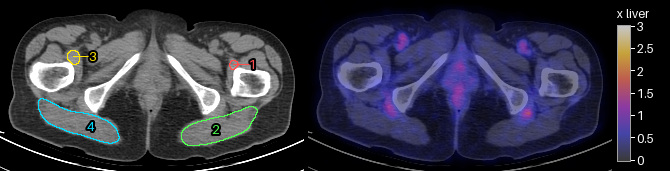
FDG PET/CT, axial slice; CT on the left, PET fused with CT on the right.
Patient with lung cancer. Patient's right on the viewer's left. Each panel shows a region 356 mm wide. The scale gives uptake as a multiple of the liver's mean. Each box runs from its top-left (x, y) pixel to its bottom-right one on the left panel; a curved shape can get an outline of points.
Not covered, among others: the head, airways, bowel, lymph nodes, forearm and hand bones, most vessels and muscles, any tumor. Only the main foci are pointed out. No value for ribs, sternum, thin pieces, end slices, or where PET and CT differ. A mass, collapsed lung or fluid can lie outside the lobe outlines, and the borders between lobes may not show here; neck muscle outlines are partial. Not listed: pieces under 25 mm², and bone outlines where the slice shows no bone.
Pelvis.
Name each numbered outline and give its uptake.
1: left iliopsoas
2: left gluteus maximus, mean uptake 0.3 times the liver's
3: right iliopsoas
4: right gluteus maximus, mean uptake 0.3 times the liver's
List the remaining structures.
Left inferior pubic (ischiopubic) ramus and ischium: outline (166, 55) (174, 58) (196, 83) (218, 93) (219, 100) (210, 112) (203, 113) (199, 97) (166, 59); mean uptake 0.3 times the liver's
Right inferior pubic (ischiopubic) ramus and ischium: outline (136, 54) (139, 54) (139, 58) (108, 88) (101, 106) (96, 111) (91, 110) (85, 101) (85, 91) (108, 82); mean uptake 0.2 times the liver's
Left femur: (231, 68) to (270, 97); mean uptake 0.2 times the liver's
Right femur: (30, 62) to (74, 91); mean uptake 0.2 times the liver's